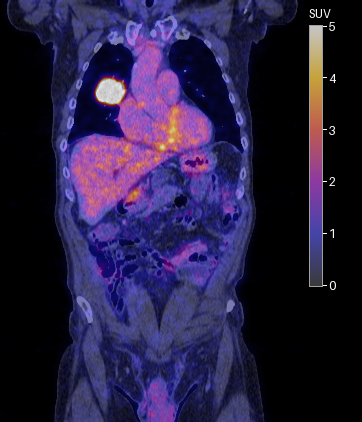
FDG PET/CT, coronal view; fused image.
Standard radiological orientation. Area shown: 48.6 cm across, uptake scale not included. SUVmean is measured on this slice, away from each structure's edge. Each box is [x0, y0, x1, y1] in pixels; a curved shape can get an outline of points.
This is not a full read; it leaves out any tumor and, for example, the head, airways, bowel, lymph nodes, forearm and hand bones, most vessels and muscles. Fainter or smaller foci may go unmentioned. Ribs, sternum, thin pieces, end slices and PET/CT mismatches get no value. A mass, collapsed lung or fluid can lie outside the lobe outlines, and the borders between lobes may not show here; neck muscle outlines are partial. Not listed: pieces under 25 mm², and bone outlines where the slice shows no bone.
The plane lies in the front part of the trunk.
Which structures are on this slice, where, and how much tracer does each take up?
Structures:
- Liver: [69, 135, 171, 224]; SUVmean about 2.2
- Right lower lobe: [69, 131, 92, 142]
- Right middle lobe: [71, 98, 122, 136]; SUVmean about 0.4, well below the liver
- Left upper lobe: [170, 38, 241, 149]; SUVmean about 0.4, well below the liver
- Right upper lobe: [84, 43, 131, 87] and [74, 83, 94, 100]; SUVmean about 0.4, well below the liver
- Pancreas: [143, 186, 176, 213]; SUVmean about 1.1, below the liver
- Stomach: [179, 150, 216, 172] and [125, 193, 146, 211] and [151, 169, 173, 190]; SUVmean about 1.8, below the liver
- Myocardium: outline 177,103 196,105 208,116 213,129 211,131 211,140 208,143 200,147 176,147 168,140 162,122 171,122 178,138 186,143 201,143 208,134 208,128 199,113 193,110 184,110 174,117 170,112 170,107; SUVmean about 2.6, above the liver
- Right atrium: [118, 98, 153, 142]; SUVmean about 2.0, similar to the liver
- Left ventricle: [163, 111, 207, 142]; SUVmean about 2.2, similar to the liver
- Right ventricle: [147, 122, 175, 149]; SUVmean about 2.7, above the liver
- Aorta: [131, 47, 166, 117]; SUVmean about 1.8, below the liver
- Portal and splenic vein: [114, 163, 122, 170]
- Pulmonary artery: [155, 69, 178, 102]; SUVmean about 1.9, similar to the liver
- Right iliopsoas: [96, 323, 98, 337]
- Left ilium: [226, 300, 233, 310]
- Right ilium: [76, 296, 91, 322]; SUVmean about 0.7
- Left clavicle: [157, 15, 175, 38]; SUVmean about 1.1
- Right clavicle: [125, 21, 139, 44]; SUVmean about 1.2
- Sternum: [150, 30, 155, 37]
- Right ribs: [109, 32, 120, 44] and [94, 43, 100, 52] and [83, 62, 88, 70] and [76, 81, 81, 89] and [70, 99, 75, 108] and [67, 118, 73, 128] and [60, 141, 66, 151] and [63, 167, 68, 177]
- Left ribs: [176, 30, 188, 38] and [203, 41, 210, 48] and [215, 58, 221, 65] and [222, 75, 227, 82] and [229, 94, 233, 102] and [235, 113, 241, 125] and [241, 137, 246, 149] and [240, 169, 244, 179] and [238, 188, 243, 198]
There is a focus of increased uptake in the right lung field, in or next to the right upper lobe (peak over SUV 5, where the scale ends), at [95, 77, 125, 104].